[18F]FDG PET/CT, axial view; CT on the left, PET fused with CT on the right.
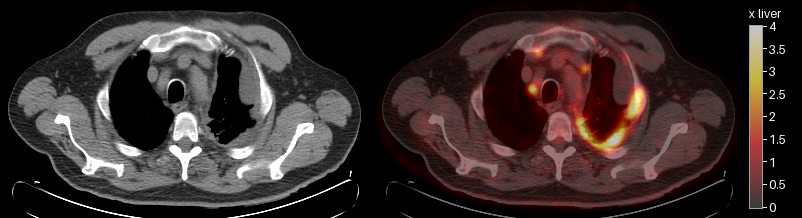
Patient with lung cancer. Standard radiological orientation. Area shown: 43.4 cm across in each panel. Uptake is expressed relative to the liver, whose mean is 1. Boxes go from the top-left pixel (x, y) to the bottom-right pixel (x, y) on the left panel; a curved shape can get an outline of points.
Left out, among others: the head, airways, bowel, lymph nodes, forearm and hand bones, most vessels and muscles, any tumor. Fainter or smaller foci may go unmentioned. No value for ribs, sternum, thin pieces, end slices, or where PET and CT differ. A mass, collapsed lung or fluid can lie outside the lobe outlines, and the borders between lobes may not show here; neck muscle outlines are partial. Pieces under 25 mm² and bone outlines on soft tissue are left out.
Lower neck and top of the chest.
Structures:
- Upper lobe of the right lung: (110, 51) to (171, 149); about 0.3 x liver
- Aorta: (195, 84) to (203, 96) and (194, 77) to (197, 82)
- Left paraspinal muscles: (189, 156) to (216, 180); about 0.4 x liver
- Right paraspinal muscles: (150, 154) to (179, 178); about 0.4 x liver
- Left scapula: outline (300, 123) (311, 123) (312, 130) (297, 138) (280, 166) (280, 177) (273, 178) (269, 168) (262, 165) (245, 170) (240, 177) (238, 175) (238, 169) (243, 165) (260, 159) (271, 163) (282, 155)
- Right scapula: outline (59, 114) (68, 117) (71, 134) (82, 149) (94, 158) (122, 164) (121, 174) (107, 165) (97, 167) (92, 173) (84, 172) (86, 156) (72, 141) (66, 125) (55, 121)
- Sternum: (158, 25) to (209, 50)
- Vertebrae (parts of two levels): (177, 112) to (193, 119) and (173, 120) to (197, 141) and outline (170, 147) (176, 147) (182, 153) (189, 153) (196, 148) (200, 149) (198, 153) (188, 160) (185, 172) (186, 177) (184, 179) (182, 177) (182, 163) (170, 150); about 0.8 x liver
- Right ribs: (98, 85) to (109, 119) and (119, 144) to (140, 155)
- Left ribs: (258, 69) to (271, 114) and (229, 147) to (251, 158)
Increased uptake in the chest, left of the midline covers (200, 88) to (268, 151) (peak above the display maximum of 4 x liver). Focal uptake in the chest, right of the midline, next to the upper lobe of the right lung, at (153, 83) to (164, 95): up to 3.6 x liver. There is a focus of increased uptake in the chest, left of the midline (up to 2.8 x liver), at (206, 64) to (216, 73). A focus of increased uptake lies in the chest, right of the midline, next to the sternum, at (159, 50) to (168, 56); up to 2.5 x liver.